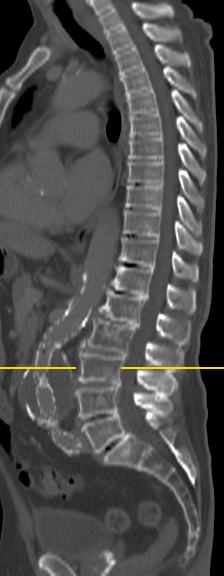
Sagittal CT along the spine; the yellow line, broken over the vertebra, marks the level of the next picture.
Level: L3.
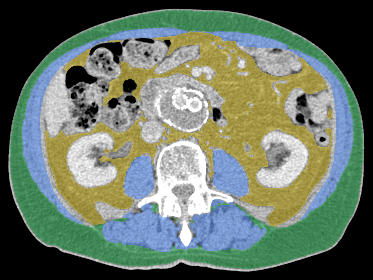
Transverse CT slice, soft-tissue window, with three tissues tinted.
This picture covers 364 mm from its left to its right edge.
Cross-sectional areas at the third lumbar vertebra:
Yellow: visceral fat, 169 cm²
Green: subcutaneous fat, 164 cm²
Blue: skeletal muscle, 129 cm²